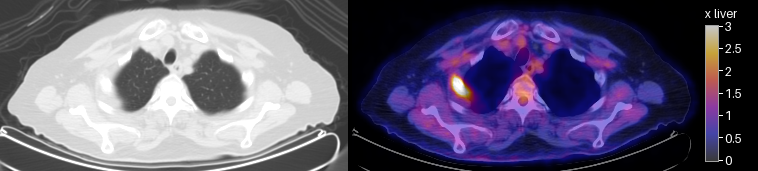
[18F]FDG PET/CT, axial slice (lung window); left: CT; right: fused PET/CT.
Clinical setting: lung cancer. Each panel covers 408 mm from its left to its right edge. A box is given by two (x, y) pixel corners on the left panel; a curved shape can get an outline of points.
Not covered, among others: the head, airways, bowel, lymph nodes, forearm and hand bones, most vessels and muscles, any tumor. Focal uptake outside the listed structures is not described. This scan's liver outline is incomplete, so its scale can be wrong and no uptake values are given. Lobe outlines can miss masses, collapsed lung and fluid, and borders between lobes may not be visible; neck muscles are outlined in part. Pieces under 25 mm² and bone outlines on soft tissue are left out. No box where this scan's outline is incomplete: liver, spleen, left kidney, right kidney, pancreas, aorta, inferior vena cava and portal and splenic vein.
The slice passes through the thoracic inlet.
| Structure | Location |
|---|---|
| left upper lobe | (182, 50)-(246, 115) |
| right upper lobe | (113, 47)-(168, 111) |
| left deep back muscles | (174, 111)-(195, 128) |
| right deep back muscles | (145, 110)-(167, 130) |
| left clavicle | (188, 26)-(207, 41) |
| right clavicle | (140, 22)-(161, 39) |
| left scapula | outline (266, 102) (277, 104) (278, 107) (267, 110) (254, 125) (250, 131) (248, 146) (241, 144) (247, 134) (243, 124) (232, 124) (216, 132) (230, 123) (255, 118) |
| right scapula | outline (78, 106) (84, 107) (94, 123) (115, 123) (130, 129) (109, 128) (107, 137) (112, 149) (106, 152) (102, 149) (102, 136) (80, 114) (70, 111) |
| vertebrae (parts of two levels) | (161, 75)-(182, 88) and outline (162, 90) (178, 91) (180, 99) (189, 105) (191, 110) (178, 109) (170, 121) (162, 108) (151, 110) (150, 107) (159, 100) |
| right ribs | (119, 51)-(130, 65) and (102, 79)-(111, 92) and (153, 92)-(158, 99) and (100, 102)-(113, 113) |
| left ribs | (218, 49)-(231, 62) and (243, 73)-(252, 85) and (182, 92)-(191, 101) and (238, 97)-(252, 111) |